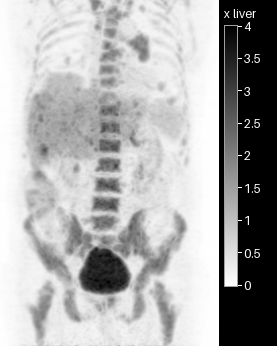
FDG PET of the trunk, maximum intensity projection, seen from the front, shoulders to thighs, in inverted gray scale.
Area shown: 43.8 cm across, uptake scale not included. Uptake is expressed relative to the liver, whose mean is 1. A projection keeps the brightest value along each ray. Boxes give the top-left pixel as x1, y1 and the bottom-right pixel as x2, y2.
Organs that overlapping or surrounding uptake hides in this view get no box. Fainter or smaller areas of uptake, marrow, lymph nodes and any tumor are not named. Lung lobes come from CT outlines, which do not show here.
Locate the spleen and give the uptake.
At x1=133 y1=96 x2=185 y2=147; around 0.7 on the scale as projected.
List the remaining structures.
Left kidney: x1=125 y1=136 x2=166 y2=204; up to 1.4 x liver
There is a focus of increased uptake over the liver (up to 2.7 x liver), at x1=41 y1=145 x2=46 y2=154. Focal uptake in the chest, left of the midline, at x1=127 y1=34 x2=147 y2=55: up to 2.2 x liver. Focal uptake in the chest, right of the midline, at x1=89 y1=0 x2=100 y2=11: up to 2.1 x liver. Focal uptake in the chest, near the midline, at x1=108 y1=48 x2=121 y2=57: up to 2.0 x liver. There is a focus of increased uptake in the chest, near the midline (up to 1.9 x liver), at x1=112 y1=12 x2=121 y2=20. There is a focus of increased uptake in the chest, right of the midline (up to 1.7 x liver), at x1=94 y1=24 x2=100 y2=30.
Further areas of uptake project over the abdomen or pelvis at x1=78 y1=246 x2=129 y2=294 and x1=166 y1=315 x2=171 y2=329; highest among them: peak above the display maximum of 4 x liver.